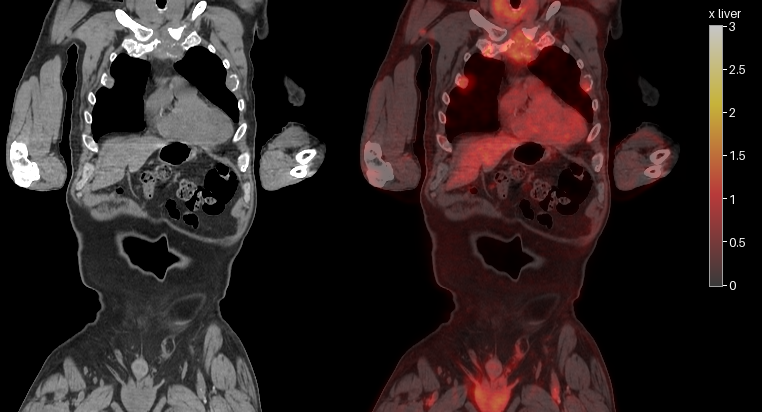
FDG PET/CT, coronal view; left: CT; right: fused PET/CT.
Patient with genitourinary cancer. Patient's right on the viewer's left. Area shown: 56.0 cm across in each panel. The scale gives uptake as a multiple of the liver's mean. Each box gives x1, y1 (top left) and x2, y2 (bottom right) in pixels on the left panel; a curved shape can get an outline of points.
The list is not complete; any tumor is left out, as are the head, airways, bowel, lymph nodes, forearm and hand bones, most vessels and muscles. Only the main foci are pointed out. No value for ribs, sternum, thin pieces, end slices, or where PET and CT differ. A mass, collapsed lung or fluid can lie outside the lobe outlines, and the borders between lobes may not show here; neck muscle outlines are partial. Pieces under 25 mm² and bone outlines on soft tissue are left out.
The plane lies in the front part of the trunk.
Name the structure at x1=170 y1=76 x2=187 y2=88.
Pulmonary artery, mean uptake 0.7 times the liver's.
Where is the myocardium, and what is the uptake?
At x1=199 y1=106 x2=232 y2=141; mean uptake 0.8 times the liver's.
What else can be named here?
Right upper lobe: x1=98 y1=56 x2=148 y2=97; mean uptake 0.3 times the liver's
Sternum: x1=143 y1=40 x2=157 y2=53
Right atrium: x1=147 y1=95 x2=164 y2=110; mean uptake 0.8 times the liver's
Left ventricle: x1=209 y1=113 x2=228 y2=135; mean uptake 1.0 times the liver's
Liver: x1=92 y1=136 x2=167 y2=190; here 0.9 times the whole liver's mean
Left ribs: x1=187 y1=31 x2=200 y2=44 and x1=208 y1=44 x2=215 y2=52 and x1=224 y1=60 x2=229 y2=66 and x1=233 y1=75 x2=238 y2=87 and x1=238 y1=98 x2=243 y2=109 and x1=235 y1=123 x2=246 y2=140 and x1=239 y1=154 x2=248 y2=166
Left clavicle: x1=168 y1=26 x2=183 y2=40 and x1=192 y1=1 x2=205 y2=18; mean uptake 0.6 times the liver's
Left upper lobe: x1=174 y1=48 x2=238 y2=122; mean uptake 0.2 times the liver's
Right ribs: x1=121 y1=40 x2=135 y2=53 and x1=110 y1=53 x2=115 y2=61 and x1=101 y1=73 x2=106 y2=84 and x1=88 y1=92 x2=95 y2=103 and x1=84 y1=111 x2=90 y2=122 and x1=82 y1=135 x2=96 y2=150
Right ventricle: x1=154 y1=88 x2=216 y2=144; mean uptake 0.8 times the liver's
Right thyroid lobe: x1=151 y1=1 x2=160 y2=24
Left thyroid lobe: x1=161 y1=4 x2=171 y2=22
Right clavicle: outline 118,9 122,10 132,21 151,29 150,39 146,42 137,40 131,29 121,24 116,17 116,10; mean uptake 0.4 times the liver's
Right middle lobe: x1=91 y1=95 x2=144 y2=141; mean uptake 0.2 times the liver's
Right humerus: x1=10 y1=141 x2=31 y2=172; mean uptake 0.2 times the liver's
Left femoral artery: x1=190 y1=346 x2=193 y2=352
Stomach: x1=158 y1=144 x2=194 y2=166; mean uptake 0.1 times the liver's
There is a focus of increased uptake in the chest, near the midline (peak uptake 1.5 times the liver's mean), at x1=160 y1=54 x2=164 y2=58. There is a focus of increased uptake in the lower neck, right of the midline (peak uptake 1.4 times the liver's mean), at x1=142 y1=0 x2=147 y2=9. A focus of increased uptake lies at the edge of the left thyroid lobe, at x1=159 y1=13 x2=163 y2=17; peak uptake 1.4 times the liver's mean.